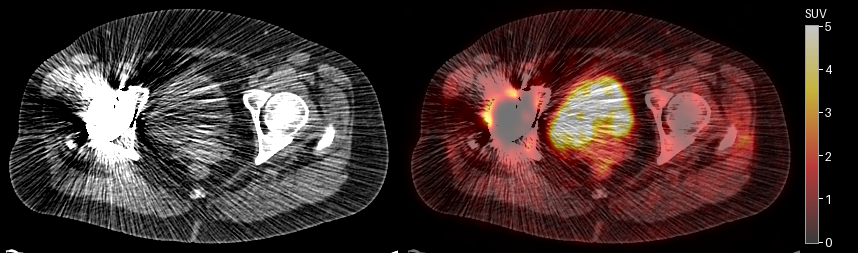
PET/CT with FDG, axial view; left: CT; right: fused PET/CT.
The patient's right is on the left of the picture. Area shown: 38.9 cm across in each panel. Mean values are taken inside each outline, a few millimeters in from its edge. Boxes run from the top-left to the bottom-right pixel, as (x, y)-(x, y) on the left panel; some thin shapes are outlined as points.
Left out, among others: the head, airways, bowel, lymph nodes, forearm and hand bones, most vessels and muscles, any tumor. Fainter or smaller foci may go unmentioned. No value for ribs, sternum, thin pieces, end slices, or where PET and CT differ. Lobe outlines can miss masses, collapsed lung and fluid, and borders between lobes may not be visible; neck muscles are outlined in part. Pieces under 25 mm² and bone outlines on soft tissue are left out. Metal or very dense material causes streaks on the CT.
Pelvic level.
Structures:
Urinary bladder: (154, 74)-(230, 136) and (208, 88)-(218, 93); peak over SUV 5, where the scale ends
Left external iliac or femoral artery: (259, 69)-(267, 75)
Left external iliac or femoral vein: (248, 75)-(258, 86)
Left gluteus maximus: (216, 149)-(347, 220); SUVmean about 0.9
Right gluteus maximus: (51, 161)-(180, 217); SUVmean about 0.8
Left iliopsoas: (264, 65)-(300, 91); SUVmean about 1.0
Left acetabulum, superior pubic ramus and ischium: outline (248, 90) (263, 90) (270, 95) (258, 115) (264, 128) (267, 130) (267, 125) (274, 132) (286, 133) (292, 138) (286, 146) (258, 164) (254, 161) (259, 154) (256, 125) (242, 98); SUVmean about 1.4
Right hip bone: (91, 75)-(149, 161); SUVmean about 1.0
Coccyx or lowest sacrum: (193, 190)-(200, 197)
Left femur: (265, 92)-(309, 136) and (316, 125)-(336, 151); SUVmean about 0.8
Right femur: (82, 89)-(135, 143) and (67, 139)-(75, 148); SUVmean about 0.5